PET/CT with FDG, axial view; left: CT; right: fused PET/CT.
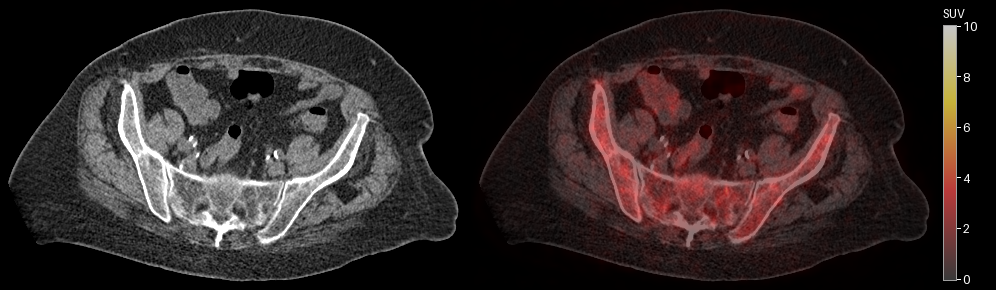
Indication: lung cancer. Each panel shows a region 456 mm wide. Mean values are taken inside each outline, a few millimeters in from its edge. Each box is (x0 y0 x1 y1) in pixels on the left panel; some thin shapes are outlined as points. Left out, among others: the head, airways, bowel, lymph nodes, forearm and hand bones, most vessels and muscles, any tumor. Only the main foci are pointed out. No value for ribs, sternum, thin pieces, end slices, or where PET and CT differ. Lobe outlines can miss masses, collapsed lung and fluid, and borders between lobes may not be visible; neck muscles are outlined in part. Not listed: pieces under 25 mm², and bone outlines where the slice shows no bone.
Pelvic level.
Left iliac artery: (273 149 283 158). Right iliac artery at (189 136 195 145). Left iliac vein at (269 160 285 175). Right iliac vein: (178 137 191 150). The left paraspinal muscles are at (227 233 251 250), mean SUV 0.7. The right paraspinal muscles are at (183 225 211 245), mean SUV 1.1. Left gluteus maximus (286 220 359 247): mean SUV 0.3. The right gluteus maximus is at outline 79,171 91,174 136,213 155,220 160,232 135,224 87,195 79,185 76,176, mean SUV 0.5. The left gluteus medius is at outline 380,139 388,140 395,157 394,173 382,198 355,212 330,216 315,224 303,224 299,219 301,214 316,197 329,191 343,191 369,171, mean SUV 0.6. Right gluteus medius outline 98,86 103,91 98,109 101,135 112,153 131,169 137,179 140,195 135,198 101,178 87,165 81,153 82,100 90,89: mean SUV 0.6. Left gluteus minimus (341 128 375 181): mean SUV 0.8. Right gluteus minimus (104 86 128 158): mean SUV 0.7. Left iliopsoas muscle outline 350,120 354,120 354,124 325,167 308,175 293,173 286,152 296,137 311,137 318,151 322,152 336,141: mean SUV 1.1. The right iliopsoas muscle is at (135 89 182 150), mean SUV 1.1. Left iliac bone, outline 358,112 366,114 369,119 348,170 316,190 282,236 268,242 259,241 258,231 269,224 287,180 311,176 325,168 355,124, mean SUV 2.2. The right iliac bone is at (118 80 169 222), mean SUV 2.5. Sacrum (167 166 282 245): mean SUV 2.1.